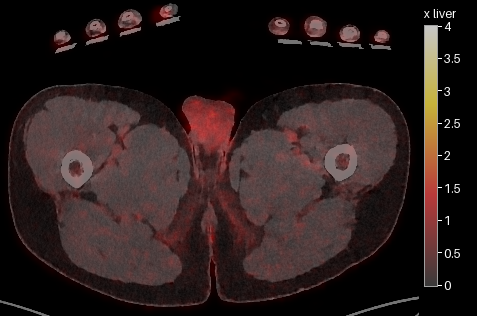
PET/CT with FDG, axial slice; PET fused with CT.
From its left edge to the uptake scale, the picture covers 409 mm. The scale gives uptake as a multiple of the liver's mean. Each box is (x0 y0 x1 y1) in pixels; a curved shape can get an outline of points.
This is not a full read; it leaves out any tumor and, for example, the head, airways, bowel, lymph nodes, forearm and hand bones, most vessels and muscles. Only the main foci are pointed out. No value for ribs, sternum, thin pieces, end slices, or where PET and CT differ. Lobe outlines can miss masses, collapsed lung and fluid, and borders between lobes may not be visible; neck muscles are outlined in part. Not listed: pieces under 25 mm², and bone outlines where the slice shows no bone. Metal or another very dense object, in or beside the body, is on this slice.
Upper thighs.
Anatomy and uptake:
Left gluteus maximus: (248 195 352 277); mean uptake 0.2 times the liver's
Right gluteus maximus: (60 204 176 282); mean uptake 0.2 times the liver's
Left femur: (324 143 357 180); mean uptake 0.3 times the liver's
Right femur: (60 149 93 187); mean uptake 0.3 times the liver's